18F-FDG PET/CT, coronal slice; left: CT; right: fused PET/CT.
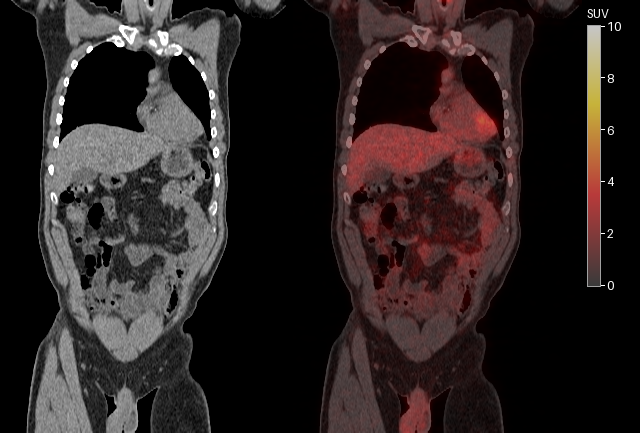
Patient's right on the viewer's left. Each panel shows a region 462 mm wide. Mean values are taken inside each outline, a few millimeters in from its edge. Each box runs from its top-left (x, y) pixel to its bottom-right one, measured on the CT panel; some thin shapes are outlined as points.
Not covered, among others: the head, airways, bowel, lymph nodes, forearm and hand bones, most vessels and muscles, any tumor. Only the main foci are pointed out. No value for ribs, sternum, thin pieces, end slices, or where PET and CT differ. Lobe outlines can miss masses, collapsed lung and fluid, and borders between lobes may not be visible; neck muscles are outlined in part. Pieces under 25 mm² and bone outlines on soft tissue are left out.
The plane lies in the front part of the trunk.
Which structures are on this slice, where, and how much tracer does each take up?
| Structure | Location | Uptake |
|---|---|---|
| gallbladder | (72, 167) to (96, 181) | mean SUV 1.0 |
| liver | (53, 124) to (173, 194) | mean SUV 2.2 |
| lower lobe of the right lung | (60, 122) to (77, 138) | - |
| middle lobe of the right lung | (62, 96) to (143, 130) | mean SUV 0.4 |
| upper lobe of the left lung | (169, 56) to (210, 138) | mean SUV 0.4 |
| upper lobe of the right lung | (66, 43) to (153, 98) | mean SUV 0.3 |
| pancreas | (142, 178) to (152, 181) | - |
| stomach with its contents | (160, 146) to (192, 177) and (101, 174) to (125, 186) | mean SUV 1.5 |
| heart muscle | (178, 114) to (201, 136) | SUV up to 4.4 here |
| right atrium | (134, 99) to (147, 119) | mean SUV 1.5 |
| right ventricle | (146, 92) to (194, 140) | mean SUV 1.9 |
| aorta | (147, 69) to (157, 93) | - |
| left clavicle | (158, 32) to (167, 46) | mean SUV 1.2 |
| right clavicle | (119, 26) to (136, 44) | mean SUV 1.0 |
| sternum | (149, 39) to (162, 51) | - |
| right ribs | (106, 36) to (121, 46) and (87, 47) to (92, 53) and (71, 60) to (77, 68) and (64, 77) to (68, 85) and (59, 97) to (63, 104) and (57, 114) to (61, 125) and (53, 137) to (58, 147) and (48, 165) to (52, 173) and (50, 193) to (56, 201) | - |
| left ribs | (172, 45) to (180, 55) and (189, 56) to (193, 65) and (201, 73) to (204, 80) and (208, 90) to (213, 98) and (211, 111) to (214, 117) and (211, 127) to (215, 138) and (213, 146) to (218, 156) and (215, 172) to (218, 185) and (210, 201) to (216, 213) | - |